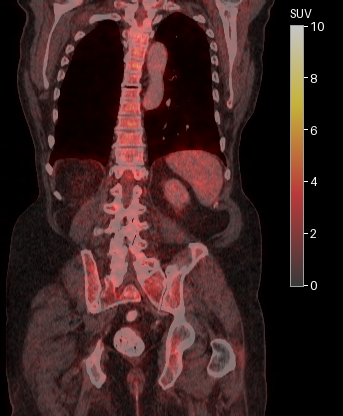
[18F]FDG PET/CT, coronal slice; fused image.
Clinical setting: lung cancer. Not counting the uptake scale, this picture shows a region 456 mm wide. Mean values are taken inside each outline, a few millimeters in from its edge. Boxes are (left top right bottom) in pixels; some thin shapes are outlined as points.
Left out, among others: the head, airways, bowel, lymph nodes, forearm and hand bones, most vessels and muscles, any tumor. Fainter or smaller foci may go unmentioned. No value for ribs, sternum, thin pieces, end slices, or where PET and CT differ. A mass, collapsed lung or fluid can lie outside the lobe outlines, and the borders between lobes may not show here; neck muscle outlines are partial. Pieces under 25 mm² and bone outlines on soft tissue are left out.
The plane lies in the back part of the trunk.
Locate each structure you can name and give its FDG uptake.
On this slice:
- Left kidney: (164 180 188 207); SUVmean about 2.3
- Left lower lobe: (145 54 224 164); SUVmean about 0.7
- Right lower lobe: (49 51 122 164); SUVmean about 0.4
- Left upper lobe: (156 13 210 72); SUVmean about 0.5
- Right upper lobe: (72 21 120 61); SUVmean about 0.5
- Spleen: (165 152 222 205); SUVmean about 2.2
- Aorta: (143 43 166 110); SUVmean about 1.7
- Right deep back muscles: (99 251 102 254)
- Right gluteus maximus: (25 283 70 415); SUVmean about 0.7
- Left gluteus medius: (186 257 238 336); SUVmean about 0.9
- Right gluteus medius: (62 255 83 295); SUVmean about 0.8
- Left gluteus minimus: (193 319 201 325)
- Left hip bone: outline 190,242 200,242 206,247 205,256 184,275 181,283 183,318 191,326 193,338 189,348 184,349 181,354 181,370 177,378 170,387 162,389 157,380 164,370 166,337 175,318 172,312 161,308 162,298 166,289 165,270 170,264 177,264 178,266 179,262 184,264 190,259 190,247 188,246; SUVmean about 1.8
- Right ilium: (81 249 100 312); SUVmean about 2.4
- Right hip bone: (84 339 104 387); SUVmean about 1.3
- Sacrum: (98 274 139 310) and (137 268 165 308); SUVmean about 2.5
- Left femur: (207 339 234 378); SUVmean about 0.5
- Left humerus: (220 0 241 6); SUVmean about 0.5
- Left scapula: outline 215,0 219,0 226,7 236,7 235,55 230,73 232,88 230,108 227,104 230,95 229,56 223,22; SUVmean about 1.1
- Right scapula: outline 65,0 81,1 78,5 71,6 67,12 59,17 50,34 44,69 47,81 47,87 45,87 43,62 48,37 54,21 54,2 64,2; SUVmean about 1.2
- Vertebrae (parts of 18 levels): (131 0 136 1) and (143 0 154 3) and (115 0 137 14) and (143 0 165 14) and (122 13 153 31) and (127 30 149 48) and (125 45 145 61) and (124 58 142 74) and (121 73 140 87) and (120 88 140 100) and (118 101 140 113) and (115 116 141 128) and (113 131 142 145) and (115 148 142 164) and (114 167 144 179) and (110 184 121 198) and (133 186 141 198) and (103 197 145 228) and outline 135,215 140,223 143,221 147,223 147,228 135,231 131,241 127,235 123,235 121,246 118,248 114,239 115,232 108,233 105,230 108,228 111,219 114,219 114,229 117,232 127,225 130,229 and (94 227 100 233) and (129 232 147 254) and (107 238 126 263) and (133 253 158 271) and (110 255 126 274); SUVmean about 2.8
- Right ribs: (90 13 120 23) and (122 30 128 38) and (74 32 83 40) and (124 41 125 46) and (66 45 72 53) and (61 56 67 65) and (57 71 63 80) and (54 88 58 100) and (54 111 56 121) and (48 135 53 147) and (46 163 51 175) and (109 169 112 175) and (54 191 60 200)
- Left ribs: (165 2 177 8) and (153 15 160 23) and (193 15 203 21) and (207 30 212 36) and (211 43 216 50) and (211 56 217 65) and (212 71 218 81) and (212 90 217 102) and (214 111 219 123) and (220 139 224 151) and (225 171 229 179)